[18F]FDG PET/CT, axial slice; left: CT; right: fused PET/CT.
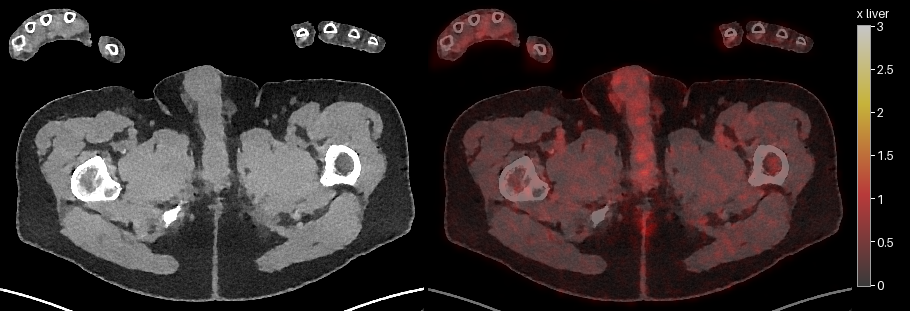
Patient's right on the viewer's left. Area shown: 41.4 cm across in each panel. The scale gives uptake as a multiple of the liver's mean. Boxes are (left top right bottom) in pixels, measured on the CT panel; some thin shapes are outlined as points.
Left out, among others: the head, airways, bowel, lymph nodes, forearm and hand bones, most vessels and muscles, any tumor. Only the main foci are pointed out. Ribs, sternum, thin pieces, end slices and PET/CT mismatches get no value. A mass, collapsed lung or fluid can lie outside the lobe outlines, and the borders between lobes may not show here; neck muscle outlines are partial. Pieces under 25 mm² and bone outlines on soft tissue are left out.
Upper thighs.
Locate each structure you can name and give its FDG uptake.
The left gluteus maximus is at (261 196 360 271), mean uptake 0.3 times the liver's. The right gluteus maximus is at (62 209 173 271), mean uptake 0.2 times the liver's. Right ischium at (165 212 173 220). The left femur is at (323 143 360 183), mean uptake 0.4 times the liver's. The right femur is at (71 155 119 200), mean uptake 0.3 times the liver's.